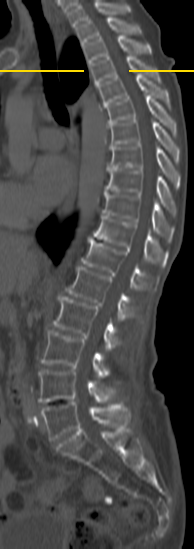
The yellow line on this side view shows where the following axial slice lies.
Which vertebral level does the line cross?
Level: T4.
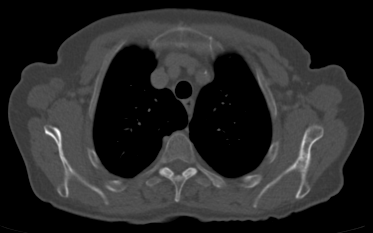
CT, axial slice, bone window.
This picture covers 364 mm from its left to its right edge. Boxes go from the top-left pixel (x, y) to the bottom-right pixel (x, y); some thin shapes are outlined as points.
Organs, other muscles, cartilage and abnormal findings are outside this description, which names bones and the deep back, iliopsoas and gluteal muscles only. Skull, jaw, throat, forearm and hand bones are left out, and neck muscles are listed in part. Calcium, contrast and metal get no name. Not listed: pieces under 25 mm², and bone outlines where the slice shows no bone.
T4 vertebra at (162, 132) to (193, 162) and outline (160, 171) (174, 175) (187, 174) (193, 171) (196, 171) (196, 173) (184, 181) (179, 191) (179, 199) (176, 200) (176, 186) (172, 180) (160, 174). Part of T5: (146, 177) to (159, 185) and (197, 178) to (207, 185) and (182, 168) to (195, 173) and (160, 168) to (173, 173). Left 2nd rib: (257, 71) to (276, 117). Left 3rd rib: (266, 143) to (278, 162). Left 4th rib: (242, 175) to (259, 187). The left 5th rib is at (196, 164) to (223, 186). The right 2nd rib is at outline (117, 46) (118, 50) (108, 61) (102, 75) (91, 117) (89, 116) (89, 104) (94, 94) (97, 77) (109, 52). Right 3rd rib: (88, 149) to (98, 168). Right 4th rib at (106, 180) to (125, 191). Right 5th rib: (149, 159) to (162, 173). The sternum is at (156, 26) to (211, 47). Left scapula: outline (312, 124) (320, 125) (323, 135) (311, 146) (312, 160) (306, 175) (308, 191) (296, 197) (300, 175) (291, 171) (258, 197) (264, 187) (295, 160) (303, 133). The right scapula is at outline (48, 124) (59, 129) (63, 152) (75, 171) (89, 184) (98, 187) (103, 197) (75, 177) (68, 181) (66, 196) (58, 192) (63, 182) (63, 168) (54, 140) (44, 131). Left deep back muscles at (183, 181) to (212, 200). Right deep back muscles at (143, 181) to (173, 202).